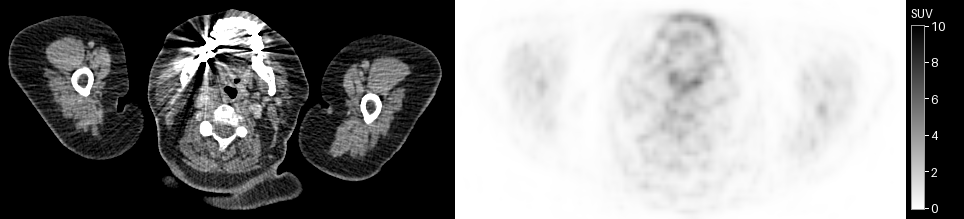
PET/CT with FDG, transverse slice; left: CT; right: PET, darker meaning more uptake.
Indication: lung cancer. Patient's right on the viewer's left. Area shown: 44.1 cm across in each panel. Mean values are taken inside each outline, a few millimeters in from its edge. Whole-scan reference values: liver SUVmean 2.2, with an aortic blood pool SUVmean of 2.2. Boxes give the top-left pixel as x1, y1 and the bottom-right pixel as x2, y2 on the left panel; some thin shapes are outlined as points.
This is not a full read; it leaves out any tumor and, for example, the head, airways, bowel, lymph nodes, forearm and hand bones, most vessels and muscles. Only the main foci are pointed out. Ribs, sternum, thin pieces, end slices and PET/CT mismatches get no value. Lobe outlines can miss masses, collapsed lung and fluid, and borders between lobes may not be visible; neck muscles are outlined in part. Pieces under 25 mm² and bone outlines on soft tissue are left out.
Level of the upper cervical spine.
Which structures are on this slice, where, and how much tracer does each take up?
| Structure | Location | Uptake |
|---|---|---|
| left humerus | x1=361 y1=92 x2=380 y2=123 | SUVmean 1.6 |
| right humerus | x1=72 y1=67 x2=92 y2=96 | SUVmean 1.5 |
| cervical vertebrae (parts of two levels) | x1=215 y1=104 x2=232 y2=120 and x1=229 y1=115 x2=241 y2=123 and x1=199 y1=121 x2=211 y2=134 and x1=213 y1=126 x2=246 y2=151 | - |
A focus of increased uptake lies at the level of the upper neck, near the midline, in front of the spine, at x1=213 y1=65 x2=251 y2=99; peak SUV 5.6 in this picture. Focal uptake at the level of the upper neck, over 4 cm in front of the spine, at x1=218 y1=14 x2=261 y2=34: peak SUV 5.0 in this picture. There is a focus of increased uptake at the level of the upper neck, over 4 cm in front of the spine, near the midline (peak SUV 3.3 in this picture), at x1=216 y1=32 x2=234 y2=42.